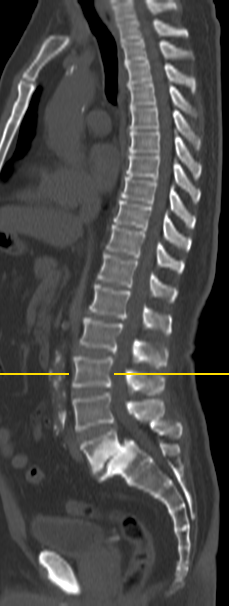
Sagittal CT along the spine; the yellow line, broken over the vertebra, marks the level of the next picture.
Level: L3.
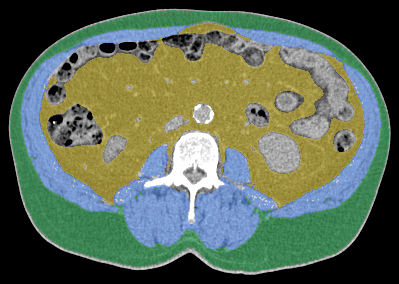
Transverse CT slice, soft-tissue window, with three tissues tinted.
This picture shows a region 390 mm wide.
Cross-sectional areas at the third lumbar vertebra:
Blue: skeletal muscle, 175 cm²
Yellow: visceral fat, 255 cm²
Green: subcutaneous fat, 189 cm²